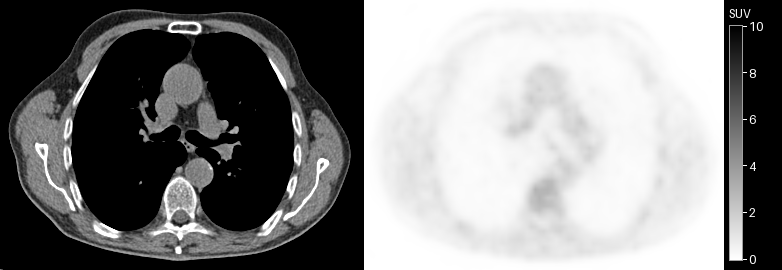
FDG PET/CT, transverse slice; left: CT; right: PET, darker meaning more uptake.
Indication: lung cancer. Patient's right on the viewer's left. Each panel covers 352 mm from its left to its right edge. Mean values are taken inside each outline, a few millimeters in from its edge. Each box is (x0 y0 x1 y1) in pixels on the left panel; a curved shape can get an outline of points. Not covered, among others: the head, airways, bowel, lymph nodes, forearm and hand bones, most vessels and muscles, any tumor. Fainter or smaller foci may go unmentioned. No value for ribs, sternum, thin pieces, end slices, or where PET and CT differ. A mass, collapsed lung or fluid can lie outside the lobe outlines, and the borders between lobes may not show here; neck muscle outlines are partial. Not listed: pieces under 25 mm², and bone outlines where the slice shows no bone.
The slice passes through the chest.
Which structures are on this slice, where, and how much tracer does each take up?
Structures:
Left lower lobe: (196 148 292 230); SUVmean 0.3
Right lower lobe: (76 141 185 230); SUVmean 0.3
Left upper lobe: (193 32 292 154); SUVmean 0.3
Right upper lobe: (72 31 189 170); SUVmean 0.3
Aorta: (163 64 202 103) and (184 157 212 188); SUVmean 1.5
Pulmonary artery: (198 103 220 137) and (221 144 232 157); SUVmean 1.6
Left deep back muscles: (184 234 215 248); SUVmean 1.0
Right deep back muscles: (147 234 174 250); SUVmean 1.1
Left scapula: outline 321,158 326,159 328,164 319,174 317,185 312,194 297,212 284,218 284,215 295,210 312,190 316,182 317,162
Right scapula: outline 37,143 47,146 46,167 49,177 56,186 66,192 73,203 73,208 69,205 64,194 49,182 44,162 35,148
Sternum: (168 21 200 33)
Vertebrae (parts of two levels): outline 178,177 188,181 194,191 194,217 192,219 183,208 178,208 172,212 169,222 180,228 194,221 214,234 187,231 178,237 171,231 161,231 147,237 149,229 166,222 164,192 167,184 and (175 246 180 253); SUVmean 2.6
Right ribs: (73 69 94 105) and (64 120 71 139) and (64 148 71 168) and (70 183 80 208) and (93 222 119 237)
Left ribs: (269 60 286 90) and (292 114 300 136) and (293 146 300 165) and (287 177 296 197) and (258 211 280 234)